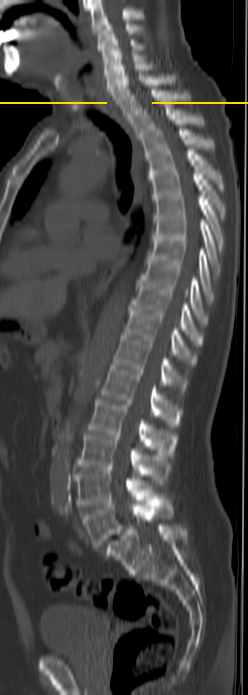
Sagittal CT along the spine; the yellow line, broken over the vertebra, marks the level of the next picture.
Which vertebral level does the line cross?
The slice is at T1.
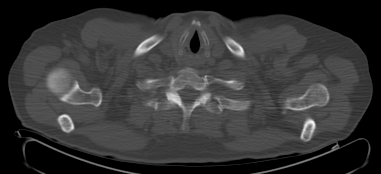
Transverse CT slice, bone window.
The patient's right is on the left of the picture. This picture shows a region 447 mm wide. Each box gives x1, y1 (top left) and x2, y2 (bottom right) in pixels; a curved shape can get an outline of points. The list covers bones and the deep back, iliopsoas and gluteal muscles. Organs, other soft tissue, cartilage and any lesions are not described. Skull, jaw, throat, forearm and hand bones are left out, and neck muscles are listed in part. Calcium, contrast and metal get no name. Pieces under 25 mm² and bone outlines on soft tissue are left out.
Part of C7: x1=180 y1=67 x2=193 y2=72. The T1 vertebra is at outline 192,74 201,77 205,87 198,90 185,86 173,95 185,105 196,100 203,104 197,105 191,111 185,120 186,128 182,129 183,110 176,103 172,104 164,91 178,76. The part of T2 is at x1=197 y1=95 x2=221 y2=113 and x1=154 y1=99 x2=172 y2=110. Left 1st rib at x1=222 y1=79 x2=243 y2=89. Left 2nd rib at x1=213 y1=94 x2=250 y2=109. Right 1st rib at x1=137 y1=79 x2=160 y2=89. Right 2nd rib at x1=144 y1=97 x2=157 y2=106. The left clavicle is at x1=226 y1=38 x2=244 y2=58. The right clavicle is at x1=134 y1=35 x2=160 y2=56. Right humerus: x1=45 y1=67 x2=77 y2=98. Left scapula: x1=283 y1=83 x2=329 y2=140. Right scapula at x1=59 y1=83 x2=101 y2=106 and x1=56 y1=114 x2=73 y2=132. Left deep back muscles: x1=191 y1=109 x2=218 y2=133. Right deep back muscles at x1=155 y1=108 x2=180 y2=129.